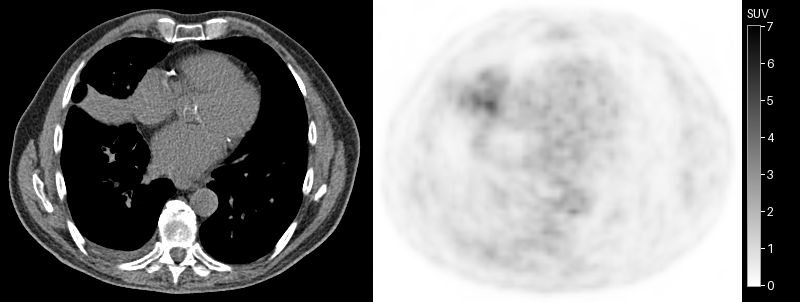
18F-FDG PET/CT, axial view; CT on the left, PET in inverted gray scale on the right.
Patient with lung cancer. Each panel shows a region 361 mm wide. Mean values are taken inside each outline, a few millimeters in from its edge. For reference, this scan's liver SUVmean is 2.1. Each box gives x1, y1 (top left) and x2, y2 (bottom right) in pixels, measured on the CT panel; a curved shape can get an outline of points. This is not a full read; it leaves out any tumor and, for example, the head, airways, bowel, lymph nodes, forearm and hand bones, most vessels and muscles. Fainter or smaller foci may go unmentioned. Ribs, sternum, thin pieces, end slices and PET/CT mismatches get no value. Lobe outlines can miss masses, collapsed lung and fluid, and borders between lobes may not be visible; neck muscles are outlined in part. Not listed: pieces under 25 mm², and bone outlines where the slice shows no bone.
Chest.
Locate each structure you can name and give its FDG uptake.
The left lower lobe is at x1=201 y1=140 x2=306 y2=262, SUVmean 0.6, well below the liver. Right lower lobe x1=62 y1=108 x2=173 y2=250: SUVmean 0.8, well below the liver. Right middle lobe, x1=71 y1=38 x2=170 y2=102, SUVmean 0.7, well below the liver. The left upper lobe is at outline 231,37 258,40 283,61 303,98 307,128 304,142 278,140 240,159 228,160 257,124 264,105 261,81 246,60 229,51 201,44 202,41, SUVmean 0.3, well below the liver. The myocardium is at outline 239,77 252,81 260,89 263,107 250,133 241,144 231,148 225,145 225,141 247,119 250,98 244,91 234,91 216,105 199,102 199,98 225,81, SUVmean 1.1, below the liver. Left atrium, x1=153 y1=125 x2=223 y2=174, SUVmean 1.7, below the liver. Right atrium x1=131 y1=71 x2=175 y2=125: SUVmean 1.5, below the liver. Left ventricle x1=194 y1=92 x2=249 y2=142: SUVmean 1.4, below the liver. Right ventricle x1=170 y1=52 x2=241 y2=97: SUVmean 1.4, below the liver. Aorta x1=190 y1=188 x2=218 y2=216: SUVmean 2.0, similar to the liver. The left deep back muscles are at x1=181 y1=271 x2=227 y2=287, SUVmean 0.8. The right deep back muscles are at x1=131 y1=269 x2=170 y2=284, SUVmean 0.8. Left scapula at x1=315 y1=185 x2=326 y2=200. Right scapula: x1=33 y1=174 x2=52 y2=211. The sternum is at x1=172 y1=25 x2=204 y2=41. Vertebrae (parts of two levels) at x1=160 y1=202 x2=188 y2=222 and x1=160 y1=242 x2=187 y2=262 and x1=182 y1=251 x2=194 y2=264 and x1=148 y1=265 x2=156 y2=272 and x1=169 y1=266 x2=184 y2=279 and x1=195 y1=266 x2=207 y2=275. Right ribs: x1=62 y1=63 x2=83 y2=107 and x1=54 y1=126 x2=61 y2=153 and x1=56 y1=174 x2=66 y2=199 and x1=68 y1=223 x2=86 y2=253 and outline 157,243 161,247 161,253 155,260 143,267 133,269 122,267 148,255. Left ribs at x1=288 y1=66 x2=306 y2=94 and x1=308 y1=121 x2=315 y2=144 and x1=302 y1=169 x2=312 y2=193 and x1=271 y1=223 x2=295 y2=257 and outline 196,243 207,257 229,268 219,270 206,266 193,253 193,247.
A focus of increased uptake lies in the chest, right of the midline, next to the right middle lobe, at x1=98 y1=90 x2=124 y2=115; peak SUV 4.6 in this picture.